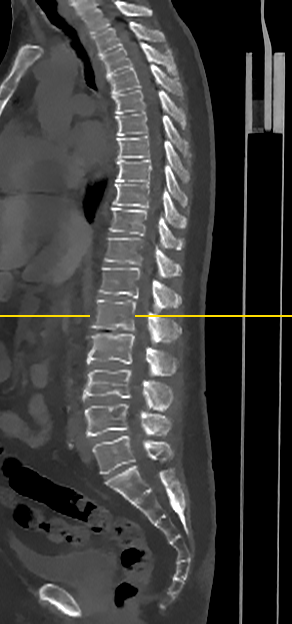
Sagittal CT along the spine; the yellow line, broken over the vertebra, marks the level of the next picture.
The line crosses the L1 vertebral body.
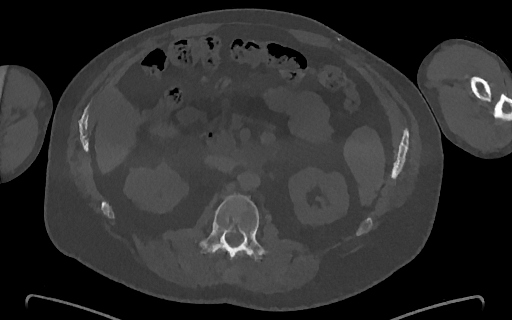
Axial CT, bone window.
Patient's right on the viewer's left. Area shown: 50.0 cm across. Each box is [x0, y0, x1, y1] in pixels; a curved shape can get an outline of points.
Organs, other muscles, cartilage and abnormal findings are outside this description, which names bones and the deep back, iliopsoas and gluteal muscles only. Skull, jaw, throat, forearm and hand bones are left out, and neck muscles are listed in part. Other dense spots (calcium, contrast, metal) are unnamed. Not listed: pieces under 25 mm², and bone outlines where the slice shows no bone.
Labeled structures:
L1: [201, 193, 260, 258]
Left rib 10: [391, 138, 408, 180]
Left rib 11: [355, 218, 371, 235]
Right rib 10: [78, 108, 88, 154]
Right rib 11: [101, 202, 114, 218]
Left paraspinal muscles: [238, 252, 314, 291]
Right paraspinal muscles: [143, 244, 225, 284]
Left psoas muscle: [264, 218, 274, 241]
Right psoas muscle: [200, 208, 208, 226]